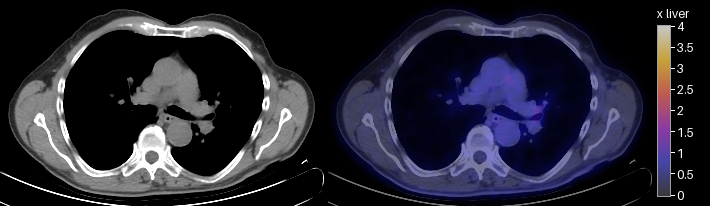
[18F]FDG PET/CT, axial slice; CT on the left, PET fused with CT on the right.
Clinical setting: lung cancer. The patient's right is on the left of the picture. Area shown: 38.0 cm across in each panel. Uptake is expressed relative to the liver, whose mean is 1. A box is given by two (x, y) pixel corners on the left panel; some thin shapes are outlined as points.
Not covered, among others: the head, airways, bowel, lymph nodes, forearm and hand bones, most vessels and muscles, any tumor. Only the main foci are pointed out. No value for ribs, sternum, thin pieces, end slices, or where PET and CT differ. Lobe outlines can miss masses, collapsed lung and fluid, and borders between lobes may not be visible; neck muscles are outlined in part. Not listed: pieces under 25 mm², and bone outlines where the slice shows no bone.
Chest.
Left lower lobe (172, 123)-(250, 175): mean uptake 0.2 times the liver's. Right lower lobe (73, 117)-(157, 168): mean uptake 0.2 times the liver's. Left upper lobe, (178, 35)-(263, 130), mean uptake 0.2 times the liver's. Right upper lobe (64, 31)-(177, 140): mean uptake 0.2 times the liver's. Aorta (153, 58)-(180, 85) and (167, 119)-(191, 147): mean uptake 0.8 times the liver's. Pulmonary artery, (158, 71)-(200, 114) and (202, 122)-(212, 130), mean uptake 0.8 times the liver's. Left deep back muscles: (156, 171)-(183, 185). Right deep back muscles, (124, 169)-(148, 185), mean uptake 0.4 times the liver's. The left scapula is at outline (283, 109) (289, 111) (290, 117) (281, 125) (276, 137) (261, 151) (257, 158) (260, 148) (269, 142) (277, 132) (280, 115). Right scapula at outline (38, 114) (44, 117) (45, 125) (54, 146) (69, 158) (74, 168) (54, 149) (45, 129) (35, 122) (34, 120). The sternum is at (153, 26)-(188, 36). The vertebrae (parts of two levels) are at (142, 127)-(163, 140) and outline (141, 136) (144, 136) (145, 141) (153, 137) (163, 141) (163, 158) (177, 171) (176, 176) (162, 167) (144, 166) (128, 175) (123, 174) (138, 157) and (146, 168)-(155, 178). The right ribs are at (71, 47)-(84, 64) and (58, 80)-(63, 92) and (57, 100)-(62, 114) and (61, 122)-(68, 143) and (127, 145)-(139, 164) and outline (78, 157) (89, 167) (97, 171) (109, 171) (120, 167) (114, 174) (93, 176) (81, 167) (77, 161). Left ribs: (233, 38)-(252, 58) and (263, 75)-(268, 89) and (263, 98)-(268, 110) and (251, 121)-(260, 139) and (165, 146)-(181, 170) and outline (241, 151) (243, 153) (236, 164) (223, 176) (211, 182) (200, 180) (206, 180) (215, 176).